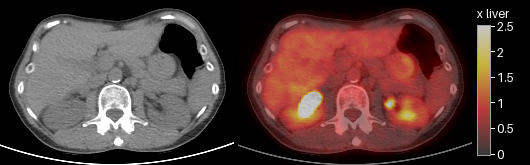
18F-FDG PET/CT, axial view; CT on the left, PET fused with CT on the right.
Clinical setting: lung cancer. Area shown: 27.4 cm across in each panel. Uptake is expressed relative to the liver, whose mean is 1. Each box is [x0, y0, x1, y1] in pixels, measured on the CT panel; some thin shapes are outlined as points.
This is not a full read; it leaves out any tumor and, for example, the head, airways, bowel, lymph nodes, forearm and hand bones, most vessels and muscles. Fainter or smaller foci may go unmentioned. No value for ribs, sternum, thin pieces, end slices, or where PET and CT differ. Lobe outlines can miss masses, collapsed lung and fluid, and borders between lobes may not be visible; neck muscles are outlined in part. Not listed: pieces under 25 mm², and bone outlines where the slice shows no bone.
The slice passes through the abdomen.
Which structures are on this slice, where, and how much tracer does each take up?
Structures:
- Left kidney: [161, 96, 187, 124] and [147, 108, 162, 119]; about 1.2 x liver
- Right kidney: [46, 101, 77, 121]; above the display maximum of 2.5 x liver
- Liver: [26, 24, 163, 112]; mean uptake on this slice 1.0 times the whole liver's mean
- Pancreas: outline 131,56 144,62 155,80 178,80 183,87 182,93 146,86 125,63 124,57 and [99, 55, 117, 69]; about 0.7 x liver
- Spleen: [188, 84, 208, 111]
- Stomach with its contents: [147, 49, 174, 77]; about 1.0 x liver
- Aorta: [107, 67, 122, 82]
- IVC: [88, 71, 105, 87]
- Left paraspinal muscles: [125, 126, 175, 148]; about 0.3 x liver
- Right paraspinal muscles: [56, 127, 112, 149]; about 0.4 x liver
- Left psoas muscle: [133, 91, 142, 114]
- Right psoas muscle: [86, 94, 95, 116]
- Vertebrae (parts of two levels): outline 109,85 120,86 127,91 130,112 146,124 135,121 133,129 129,131 124,122 118,123 116,127 106,122 102,133 94,123 83,125 99,114 100,93 and [105, 124, 108, 130] and [122, 124, 127, 130] and [114, 139, 121, 144]; about 0.8 x liver
- Right rib: [27, 108, 35, 118]
On PET there is increased uptake at [148, 100, 154, 107] and [166, 113, 172, 116], in or next to the left kidney (brightest of these: peak above the display maximum of 2.5 x liver). On PET there is increased uptake at [60, 92, 83, 117], in or next to the right kidney (peak above the display maximum of 2.5 x liver).